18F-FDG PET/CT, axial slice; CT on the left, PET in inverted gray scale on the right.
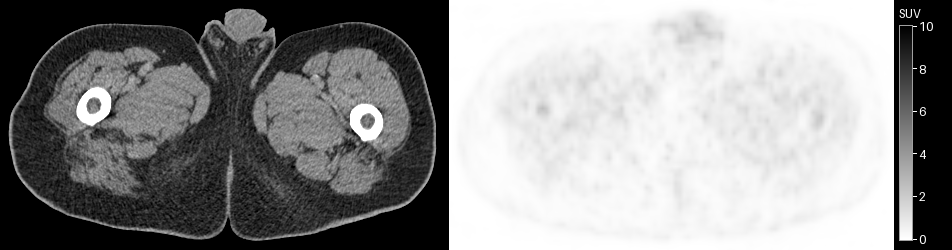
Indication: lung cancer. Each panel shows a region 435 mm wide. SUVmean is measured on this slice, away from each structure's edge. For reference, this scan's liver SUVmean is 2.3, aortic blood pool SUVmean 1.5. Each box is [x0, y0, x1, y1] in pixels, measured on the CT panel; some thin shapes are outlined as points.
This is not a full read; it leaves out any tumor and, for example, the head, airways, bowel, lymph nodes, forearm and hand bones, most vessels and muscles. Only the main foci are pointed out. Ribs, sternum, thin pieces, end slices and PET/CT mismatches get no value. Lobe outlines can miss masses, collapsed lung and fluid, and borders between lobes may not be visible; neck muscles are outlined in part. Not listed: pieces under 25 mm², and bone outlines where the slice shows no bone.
Upper thighs.
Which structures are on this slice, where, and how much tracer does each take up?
On this slice:
Left gluteus maximus: [334, 152, 378, 191]; SUVmean about 0.6
Right gluteus maximus: [75, 140, 132, 187]; SUVmean about 0.7
Left femur: [350, 104, 382, 140]; SUVmean about 1.1
Right femur: [76, 87, 110, 124]; SUVmean about 1.1